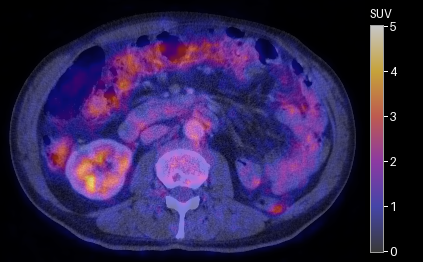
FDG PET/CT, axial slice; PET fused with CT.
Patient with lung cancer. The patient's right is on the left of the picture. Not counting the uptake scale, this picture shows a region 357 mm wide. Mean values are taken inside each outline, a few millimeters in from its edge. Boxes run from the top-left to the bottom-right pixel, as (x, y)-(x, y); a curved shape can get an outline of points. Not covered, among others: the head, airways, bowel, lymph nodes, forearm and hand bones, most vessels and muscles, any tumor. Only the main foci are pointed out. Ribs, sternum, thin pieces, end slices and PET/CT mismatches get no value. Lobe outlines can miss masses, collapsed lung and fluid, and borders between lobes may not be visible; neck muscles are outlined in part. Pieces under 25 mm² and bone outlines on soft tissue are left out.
Abdominal level.
Structures:
- Right kidney: (66, 138)-(132, 199); SUVmean 2.4
- Pancreas: (133, 98)-(179, 123); SUVmean 1.4
- Aorta: (183, 120)-(203, 139); SUVmean 2.1
- Inferior vena cava: (141, 124)-(166, 142); SUVmean 1.6
- Left deep back muscles: (187, 204)-(259, 239); SUVmean 0.8
- Right deep back muscles: (99, 206)-(175, 237); SUVmean 0.6
- Left psoas: (210, 153)-(231, 194); SUVmean 0.7
- Right psoas: (130, 153)-(152, 194); SUVmean 0.8
- Vertebra: (155, 150)-(209, 188) and outline (167, 197) (180, 203) (199, 198) (197, 206) (187, 209) (183, 215) (182, 237) (176, 237) (180, 228) (180, 212) (167, 206); SUVmean 1.7
On PET there is increased uptake at (88, 177)-(92, 186), in or next to the right kidney (peak SUV 4.3 in this picture).